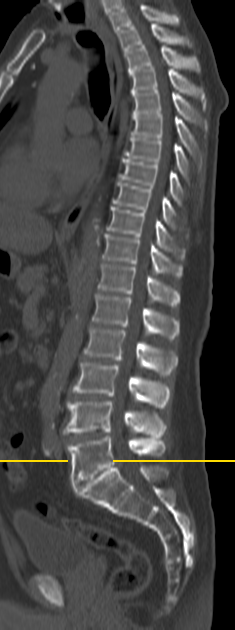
The yellow line on this side view shows where the following axial slice lies.
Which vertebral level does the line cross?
Level: L5.
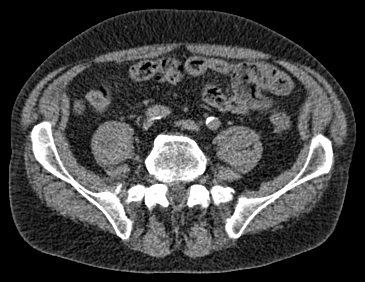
Transverse CT slice, soft-tissue window.
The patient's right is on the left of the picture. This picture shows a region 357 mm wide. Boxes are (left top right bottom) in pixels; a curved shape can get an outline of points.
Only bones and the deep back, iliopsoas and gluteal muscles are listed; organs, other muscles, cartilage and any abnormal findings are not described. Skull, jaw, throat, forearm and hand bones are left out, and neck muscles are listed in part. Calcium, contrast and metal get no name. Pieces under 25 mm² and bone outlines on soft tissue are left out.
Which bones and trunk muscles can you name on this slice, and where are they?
Labeled structures:
- L5 vertebra: (145 136 205 179) and (151 191 167 205) and (188 192 204 205)
- Left ilium: outline 317,132 329,139 332,148 329,170 291,188 260,208 239,236 229,238 226,220 233,216 239,200 270,196 289,183 302,170 311,140
- Right ilium: outline 45,120 50,122 51,138 68,173 89,191 110,191 118,199 125,216 132,222 128,238 120,238 108,217 93,202 36,158 32,150 32,129
- Sacrum: (193 185 230 204) and (128 185 164 204)
- Left deep back muscles: (185 214 224 255)
- Right deep back muscles: (134 208 172 253)
- Left gluteus medius: (248 176 327 232)
- Right gluteus medius: outline 29,162 36,163 60,185 98,209 107,220 108,228 63,215 46,204 26,175 26,163
- Left psoas: (214 126 259 173)
- Left iliacus: outline 305,142 309,143 309,150 295,176 272,190 259,195 251,193 251,189 258,188 289,165
- Right psoas: (92 122 133 171)
- Right iliacus: outline 59,136 67,142 83,168 105,179 107,185 104,188 89,187 72,175 57,148